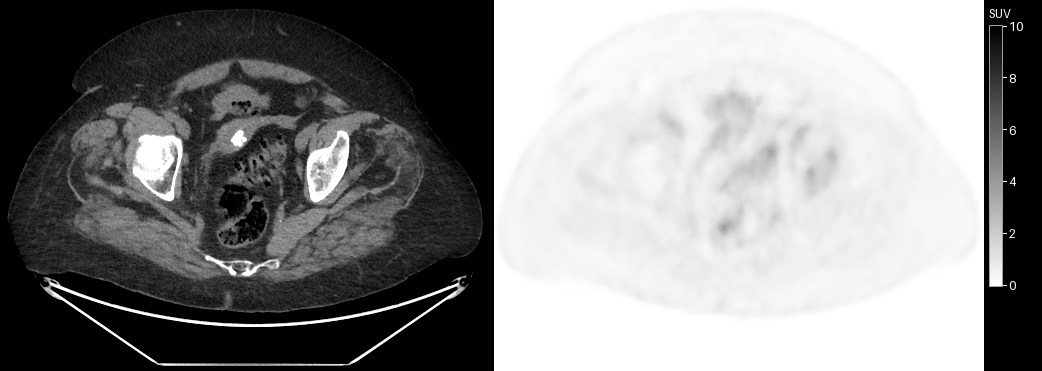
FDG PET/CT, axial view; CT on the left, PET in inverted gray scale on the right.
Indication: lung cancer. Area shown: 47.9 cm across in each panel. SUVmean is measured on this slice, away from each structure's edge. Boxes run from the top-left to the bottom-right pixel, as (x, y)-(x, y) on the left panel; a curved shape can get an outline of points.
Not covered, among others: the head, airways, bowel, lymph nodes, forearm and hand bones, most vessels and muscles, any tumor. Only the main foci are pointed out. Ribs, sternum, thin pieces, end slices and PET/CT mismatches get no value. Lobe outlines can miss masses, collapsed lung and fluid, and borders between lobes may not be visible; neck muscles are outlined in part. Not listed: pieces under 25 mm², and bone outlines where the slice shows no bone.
Pelvis.
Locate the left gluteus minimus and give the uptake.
Outline (364, 135) (370, 136) (374, 142) (372, 159) (366, 170) (337, 194) (337, 188) (354, 163) (357, 142); SUVmean 0.5.
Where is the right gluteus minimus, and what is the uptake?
Outline (112, 146) (143, 190) (135, 190) (126, 185) (107, 164) (107, 153); SUVmean 0.7.
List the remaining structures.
Left gluteus medius: (335, 139)-(415, 211); SUVmean 0.6
Left external iliac or femoral artery: (306, 123)-(317, 135)
Left iliopsoas: (309, 114)-(360, 149); SUVmean 0.8
Right iliopsoas: (126, 108)-(172, 135); SUVmean 0.8
Right gluteus medius: (81, 154)-(114, 198); SUVmean 0.9
Right gluteus maximus: (79, 199)-(205, 277); SUVmean 0.7
Right external iliac or femoral vein: (175, 118)-(189, 137)
Right ilium and acetabulum: (134, 136)-(181, 200); SUVmean 0.6
Left ilium and acetabulum: (307, 131)-(348, 202); SUVmean 1.8
Right external iliac or femoral artery: (165, 111)-(176, 122)
Right femur: (134, 145)-(161, 170)
Left external iliac or femoral vein: (295, 130)-(308, 151)
Left gluteus maximus: (281, 203)-(396, 278); SUVmean 0.6
Sacrum: outline (206, 256) (223, 262) (247, 261) (258, 265) (268, 260) (277, 260) (279, 263) (273, 268) (261, 265) (249, 275) (242, 274) (240, 270) (232, 274) (219, 264) (207, 260); SUVmean 0.7